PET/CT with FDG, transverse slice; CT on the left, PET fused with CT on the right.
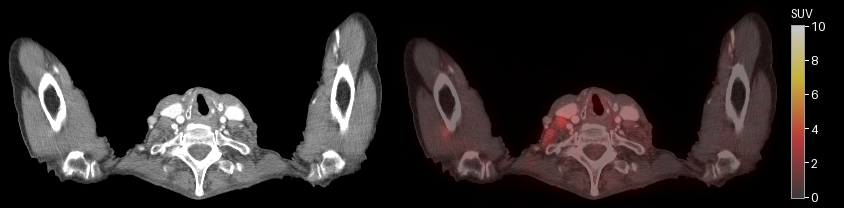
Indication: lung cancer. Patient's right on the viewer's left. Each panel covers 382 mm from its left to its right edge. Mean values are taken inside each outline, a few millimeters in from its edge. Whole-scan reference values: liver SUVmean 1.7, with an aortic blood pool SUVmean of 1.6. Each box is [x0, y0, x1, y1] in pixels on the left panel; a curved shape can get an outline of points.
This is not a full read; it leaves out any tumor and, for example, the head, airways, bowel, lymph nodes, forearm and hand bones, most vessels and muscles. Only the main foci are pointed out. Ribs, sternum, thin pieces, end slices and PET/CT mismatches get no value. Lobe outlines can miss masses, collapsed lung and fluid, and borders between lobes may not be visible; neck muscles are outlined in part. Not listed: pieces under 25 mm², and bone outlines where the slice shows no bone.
Lower neck and top of the chest.
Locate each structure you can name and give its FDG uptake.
Left deep back muscles, [205, 170, 226, 189], SUVmean 1.0. The right deep back muscles are at [170, 165, 192, 187], SUVmean 0.7. The left clavicle is at [311, 167, 320, 176]. Right clavicle: [89, 163, 98, 174]. The left humerus is at [331, 63, 353, 131], SUVmean 0.3. The right humerus is at [38, 73, 66, 132], SUVmean 0.4. Left scapula: [324, 151, 343, 168]. The right scapula is at [63, 152, 82, 174] and [83, 166, 88, 175]. Vertebrae (parts of three levels), [187, 124, 209, 129] and outline 208,131 214,133 221,154 204,171 203,194 198,195 196,176 190,165 177,155 165,157 162,151 180,148 184,135 198,136 and [219, 161, 232, 172], SUVmean 0.9. The right rib is at [151, 133, 182, 154]. The left rib is at [215, 129, 249, 154].
A focus of increased uptake lies in the lower neck, right of the midline, at [162, 116, 170, 125]; peak SUV 3.5 in this picture.